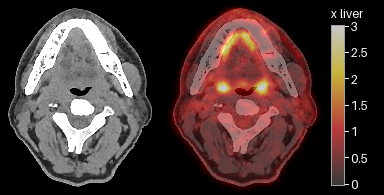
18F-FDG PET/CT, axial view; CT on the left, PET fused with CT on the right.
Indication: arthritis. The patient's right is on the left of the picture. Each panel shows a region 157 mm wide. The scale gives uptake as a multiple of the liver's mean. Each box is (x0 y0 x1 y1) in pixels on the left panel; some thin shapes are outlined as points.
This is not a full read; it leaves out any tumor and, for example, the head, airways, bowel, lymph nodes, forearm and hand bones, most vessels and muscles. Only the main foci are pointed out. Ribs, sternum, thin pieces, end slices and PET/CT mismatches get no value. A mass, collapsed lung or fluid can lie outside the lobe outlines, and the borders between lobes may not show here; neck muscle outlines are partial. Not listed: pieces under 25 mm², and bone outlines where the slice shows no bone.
Level of the upper cervical spine.
| Structure | Location | Uptake |
|---|---|---|
| cervical vertebrae (parts of two levels) | (73 98 90 116) and (107 109 112 113) and (53 112 63 119) and outline 56,117 66,118 78,132 96,118 104,120 106,124 94,131 84,141 80,153 76,153 68,151 67,134 54,124 | about 0.7 x liver |
Focal uptake at the level of the upper neck, right of the midline, in front of the spine, at (51 80 66 93): peak above the display maximum of 3 x liver. Focal uptake at the level of the upper neck, left of the midline, in front of the spine, at (87 78 105 95): peak above the display maximum of 3 x liver. There is a focus of increased uptake at the level of the upper neck, over 4 cm in front of the spine, near the midline (up to 2.7 x liver), at (56 31 91 59). Focal uptake at the level of the upper neck, near the midline, in front of the spine, at (74 82 81 85): up to 1.6 x liver.